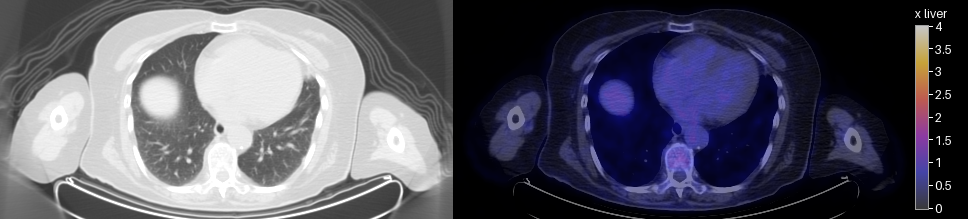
18F-FDG PET/CT, axial slice (lung window); left: CT; right: fused PET/CT.
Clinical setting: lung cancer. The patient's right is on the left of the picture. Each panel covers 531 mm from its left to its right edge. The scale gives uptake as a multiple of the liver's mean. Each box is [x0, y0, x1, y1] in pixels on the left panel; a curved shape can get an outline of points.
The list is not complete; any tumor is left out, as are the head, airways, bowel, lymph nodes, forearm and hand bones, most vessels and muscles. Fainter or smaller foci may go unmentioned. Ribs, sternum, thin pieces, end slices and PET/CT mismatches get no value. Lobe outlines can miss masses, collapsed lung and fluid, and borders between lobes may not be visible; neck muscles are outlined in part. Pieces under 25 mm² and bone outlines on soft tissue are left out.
Lower chest and upper abdomen.
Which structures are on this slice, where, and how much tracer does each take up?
Liver, [142, 81, 176, 114], mean uptake on this slice 0.9 times the whole liver's mean. Lower lobe of the left lung [237, 103, 319, 185]: about 0.3 x liver. Lower lobe of the right lung, [131, 85, 214, 185], about 0.4 x liver. Middle lobe of the right lung [132, 31, 218, 92]: about 0.3 x liver. Upper lobe of the left lung: [295, 78, 319, 107]. Heart muscle at outline 274,53 286,53 297,61 300,82 287,110 275,119 264,121 257,115 269,113 279,107 291,88 293,69 290,62 284,58 276,58 253,78 240,82 238,80 256,62. The left atrium is at [218, 95, 255, 119], about 0.8 x liver. The right atrium is at [194, 57, 230, 103], about 0.8 x liver. Left ventricle [238, 59, 292, 114]: about 0.7 x liver. Right ventricle, [217, 39, 275, 80], about 0.7 x liver. Aorta, [227, 125, 251, 148], about 0.8 x liver. The left paraspinal muscles are at [227, 190, 257, 202]. Right paraspinal muscles at [192, 190, 217, 201]. Left humerus, [387, 128, 403, 151], about 0.2 x liver. The right humerus is at [50, 106, 67, 129], about 0.2 x liver. The sternum is at [211, 22, 235, 31]. The vertebrae (parts of two levels) are at [199, 144, 246, 193] and [219, 189, 225, 196], about 1.0 x liver. Right ribs: [138, 48, 154, 62] and [127, 71, 136, 84] and [124, 94, 129, 107] and [128, 116, 132, 131] and [134, 147, 146, 176] and [168, 184, 201, 192]. The left ribs are at [294, 51, 308, 63] and [317, 76, 324, 87] and [322, 96, 327, 109] and [316, 114, 321, 128] and [304, 144, 314, 168] and [244, 184, 250, 190] and [252, 185, 284, 192].